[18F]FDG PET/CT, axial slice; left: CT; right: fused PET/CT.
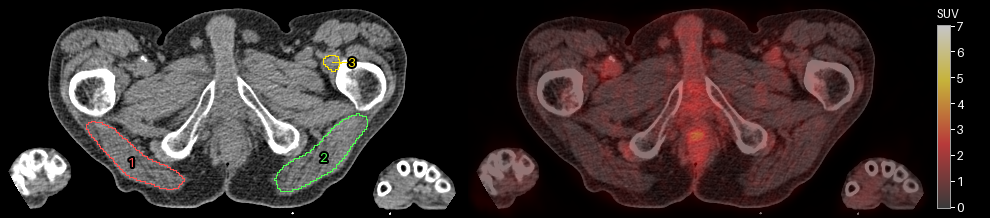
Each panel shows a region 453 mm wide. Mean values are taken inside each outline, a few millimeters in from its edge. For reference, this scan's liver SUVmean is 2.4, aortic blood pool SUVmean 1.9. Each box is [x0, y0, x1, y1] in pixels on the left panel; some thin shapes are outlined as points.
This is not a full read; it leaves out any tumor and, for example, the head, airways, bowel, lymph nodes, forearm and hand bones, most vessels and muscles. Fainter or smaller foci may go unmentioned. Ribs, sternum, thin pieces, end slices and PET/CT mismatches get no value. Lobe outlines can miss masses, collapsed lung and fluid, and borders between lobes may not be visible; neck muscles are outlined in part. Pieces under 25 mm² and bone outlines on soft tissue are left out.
Pelvis.
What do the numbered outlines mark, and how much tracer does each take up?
1: right gluteus maximus, SUVmean about 0.6
2: left gluteus maximus, SUVmean about 0.6
3: left iliopsoas
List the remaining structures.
Right iliopsoas: [116, 72, 124, 81]
Left inferior pubic (ischiopubic) ramus and ischium: outline 237,76 249,85 271,116 295,128 298,132 295,148 281,154 271,148 265,128 240,95; SUVmean about 0.7
Right inferior pubic (ischiopubic) ramus and ischium: outline 213,81 212,104 196,127 196,138 189,154 181,158 171,157 163,151 163,139 190,118 203,90; SUVmean about 0.7
Left femur: [335, 59, 385, 110]; SUVmean about 0.6
Right femur: [69, 68, 115, 116]; SUVmean about 0.6